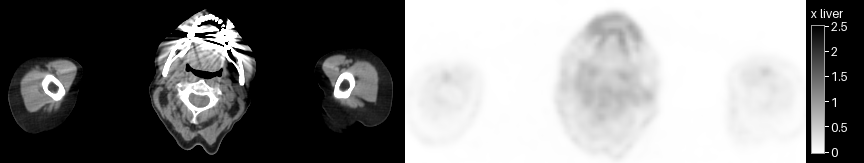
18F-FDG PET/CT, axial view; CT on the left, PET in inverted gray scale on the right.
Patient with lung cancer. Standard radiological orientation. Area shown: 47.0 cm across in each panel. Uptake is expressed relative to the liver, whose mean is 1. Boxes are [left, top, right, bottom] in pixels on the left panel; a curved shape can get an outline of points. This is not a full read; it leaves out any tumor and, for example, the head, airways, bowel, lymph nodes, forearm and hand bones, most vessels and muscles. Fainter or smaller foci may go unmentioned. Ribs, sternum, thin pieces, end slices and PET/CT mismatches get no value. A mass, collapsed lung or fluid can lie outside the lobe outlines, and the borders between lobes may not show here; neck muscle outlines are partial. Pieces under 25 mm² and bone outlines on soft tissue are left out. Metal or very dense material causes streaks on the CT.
Level of the upper cervical spine.
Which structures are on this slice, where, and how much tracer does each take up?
[{"structure": "left humerus", "location": "[335, 72, 354, 97]", "uptake": "mean uptake 0.2 times the liver's"}, {"structure": "right humerus", "location": "[42, 75, 64, 99]", "uptake": "mean uptake 0.2 times the liver's"}, {"structure": "cervical vertebra", "location": "outline 201,80 209,87 218,88 220,94 215,93 215,104 200,111 195,116 196,122 192,122 193,113 180,98 177,85", "uptake": "mean uptake 0.7 times the liver's"}]